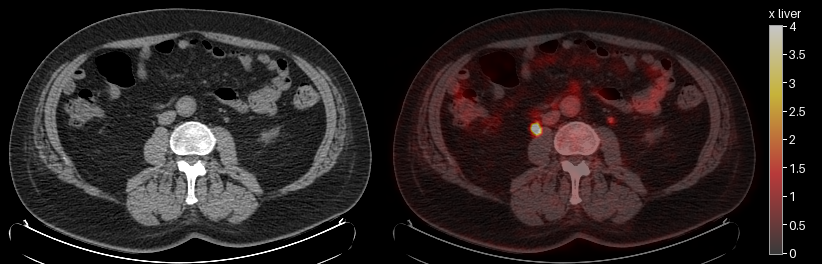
[18F]FDG PET/CT, transverse slice; CT on the left, PET fused with CT on the right.
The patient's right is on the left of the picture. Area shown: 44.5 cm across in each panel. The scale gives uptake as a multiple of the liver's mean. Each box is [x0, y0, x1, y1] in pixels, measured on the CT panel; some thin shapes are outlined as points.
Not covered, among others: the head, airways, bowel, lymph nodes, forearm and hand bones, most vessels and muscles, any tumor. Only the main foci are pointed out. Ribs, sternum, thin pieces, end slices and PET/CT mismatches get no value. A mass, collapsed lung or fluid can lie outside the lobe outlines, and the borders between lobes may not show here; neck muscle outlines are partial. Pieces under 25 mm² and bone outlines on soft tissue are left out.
Abdominal level.
[{"structure": "left kidney", "location": "[261, 129, 277, 143]"}, {"structure": "aorta", "location": "[175, 97, 196, 116]", "uptake": "mean uptake 0.8 times the liver's"}, {"structure": "inferior vena cava", "location": "[158, 111, 175, 124]"}, {"structure": "left deep back muscles", "location": "[197, 174, 253, 219]", "uptake": "mean uptake 0.3 times the liver's"}, {"structure": "right deep back muscles", "location": "[130, 175, 184, 222]", "uptake": "mean uptake 0.3 times the liver's"}, {"structure": "left psoas", "location": "[215, 128, 235, 164]", "uptake": "mean uptake 0.3 times the liver's"}, {"structure": "right psoas", "location": "[145, 129, 168, 165]", "uptake": "mean uptake 0.3 times the liver's"}, {"structure": "vertebra", "location": "[170, 122, 214, 154] and [179, 163, 204, 202]", "uptake": "mean uptake 0.6 times the liver's"}]
Further areas of uptake in the abdomen or pelvis: [146, 123, 157, 135]; peak above 4 times the liver's mean, the top of the scale.